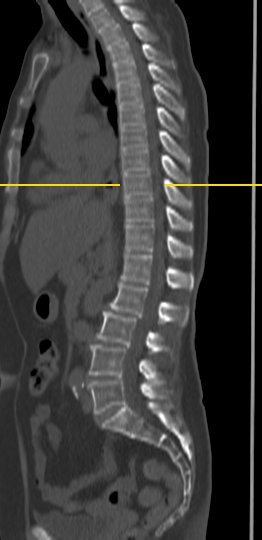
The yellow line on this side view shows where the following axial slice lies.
The line runs through the body of T10.
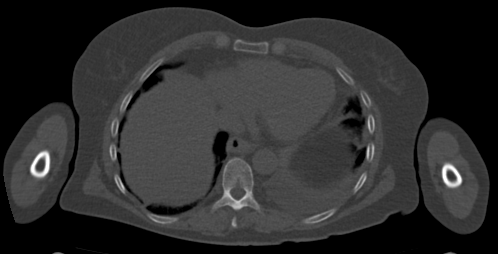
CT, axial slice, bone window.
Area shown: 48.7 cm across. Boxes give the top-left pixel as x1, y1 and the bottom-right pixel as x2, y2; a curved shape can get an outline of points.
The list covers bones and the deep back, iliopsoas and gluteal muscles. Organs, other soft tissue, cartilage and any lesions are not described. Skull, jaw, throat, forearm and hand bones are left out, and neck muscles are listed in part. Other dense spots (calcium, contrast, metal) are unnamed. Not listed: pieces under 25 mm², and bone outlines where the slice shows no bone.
[{"structure": "part of T9", "location": "x1=232 y1=216 x2=236 y2=226"}, {"structure": "T10", "location": "x1=211 y1=158 x2=262 y2=214"}, {"structure": "left rib 5", "location": "x1=337 y1=69 x2=353 y2=84"}, {"structure": "left rib 6", "location": "x1=361 y1=92 x2=370 y2=108"}, {"structure": "left rib 7", "location": "x1=368 y1=115 x2=374 y2=134"}, {"structure": "left rib 8", "location": "x1=366 y1=144 x2=373 y2=161"}, {"structure": "left rib 9", "location": "x1=354 y1=173 x2=365 y2=192"}, {"structure": "left rib 10", "location": "x1=303 y1=209 x2=334 y2=223"}, {"structure": "right rib 5", "location": "x1=140 y1=59 x2=162 y2=81"}, {"structure": "right rib 6", "location": "x1=120 y1=93 x2=131 y2=112"}, {"structure": "right rib 7", "location": "x1=111 y1=119 x2=117 y2=137"}, {"structure": "right rib 8", "location": "x1=111 y1=144 x2=116 y2=160"}, {"structure": "right rib 9", "location": "x1=115 y1=175 x2=125 y2=194"}, {"structure": "right rib 10", "location": "x1=149 y1=215 x2=177 y2=223"}, {"structure": "sternum", "location": "x1=234 y1=40 x2=268 y2=52"}, {"structure": "left humerus", "location": "x1=441 y1=162 x2=461 y2=188"}, {"structure": "right humerus", "location": "x1=30 y1=149 x2=50 y2=179"}, {"structure": "left paraspinal muscles", "location": "x1=240 y1=210 x2=285 y2=229"}, {"structure": "right paraspinal muscles", "location": "x1=191 y1=209 x2=231 y2=231"}]